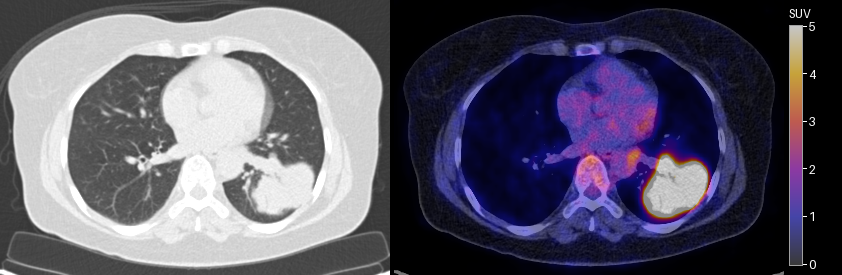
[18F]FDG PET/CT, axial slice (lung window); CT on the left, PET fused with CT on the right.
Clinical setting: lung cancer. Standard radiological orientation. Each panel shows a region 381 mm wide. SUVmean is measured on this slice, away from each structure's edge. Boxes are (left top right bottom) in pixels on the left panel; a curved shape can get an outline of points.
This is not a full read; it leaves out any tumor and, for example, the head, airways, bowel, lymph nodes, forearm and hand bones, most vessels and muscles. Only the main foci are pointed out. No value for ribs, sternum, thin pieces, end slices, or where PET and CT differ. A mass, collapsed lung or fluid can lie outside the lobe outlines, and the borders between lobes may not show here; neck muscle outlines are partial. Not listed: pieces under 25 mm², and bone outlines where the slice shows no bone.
The slice passes through the chest.
[{"structure": "left lower lobe", "location": "outline 246,162 267,174 252,191 254,206 267,214 296,205 295,211 270,223 260,223 240,214 226,197 222,184 235,178 and (274 176 285 184) and (301 185 310 201)"}, {"structure": "right lower lobe", "location": "(68 127 182 225)", "uptake": "SUVmean 0.5"}, {"structure": "right middle lobe", "location": "(69 55 198 138)", "uptake": "SUVmean 0.4"}, {"structure": "left upper lobe", "location": "(225 50 324 188)", "uptake": "SUVmean 0.4"}, {"structure": "myocardium", "location": "outline 240,81 256,82 264,90 265,111 255,128 243,126 256,109 256,99 250,92 233,98 216,97 220,90", "uptake": "SUVmean 1.7"}, {"structure": "left atrium", "location": "(179 115 241 149)", "uptake": "SUVmean 1.5"}, {"structure": "right atrium", "location": "(160 82 196 126)", "uptake": "SUVmean 1.5"}, {"structure": "left ventricle", "location": "(213 93 255 124)", "uptake": "SUVmean 1.6"}, {"structure": "right ventricle", "location": "(186 61 244 94)", "uptake": "SUVmean 1.3"}, {"structure": "aorta", "location": "(216 152 241 178) and (199 99 210 112)", "uptake": "SUVmean 1.9"}, {"structure": "left deep back muscles", "location": "(202 210 235 234)", "uptake": "SUVmean 0.6"}, {"structure": "right deep back muscles", "location": "(159 210 193 234)", "uptake": "SUVmean 0.7"}, {"structure": "sternum", "location": "(182 45 205 55)"}, {"structure": "vertebrae (parts of two levels)", "location": "(170 156 227 217) and (196 218 199 229)", "uptake": "SUVmean 2.2"}, {"structure": "right ribs", "location": "(69 85 87 109) and (62 138 67 168) and (71 187 90 217) and (114 222 155 234)"}, {"structure": "left ribs", "location": "(302 76 319 101) and (323 130 330 152) and (313 172 324 201) and (248 221 287 232)"}]
Increased uptake in the left lung field, in or next to the left lower lobe covers (248 153 314 218) (peak above SUV 5, the top of the scale).